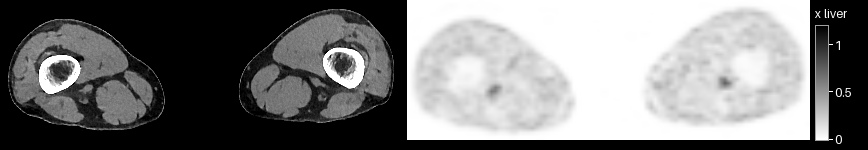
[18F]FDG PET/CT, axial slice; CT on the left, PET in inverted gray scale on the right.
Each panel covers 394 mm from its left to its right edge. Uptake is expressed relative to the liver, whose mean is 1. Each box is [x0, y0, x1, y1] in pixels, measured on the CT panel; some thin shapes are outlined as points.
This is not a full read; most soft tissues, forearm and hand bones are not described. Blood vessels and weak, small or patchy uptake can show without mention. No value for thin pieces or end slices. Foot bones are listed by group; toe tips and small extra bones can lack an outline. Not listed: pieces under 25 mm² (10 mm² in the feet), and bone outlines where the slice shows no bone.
The slice passes through the thighs.
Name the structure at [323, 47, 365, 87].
Left femur, mean uptake 0.1 times the liver's.
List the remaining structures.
Right femur: [39, 54, 81, 93]; mean uptake 0.1 times the liver's